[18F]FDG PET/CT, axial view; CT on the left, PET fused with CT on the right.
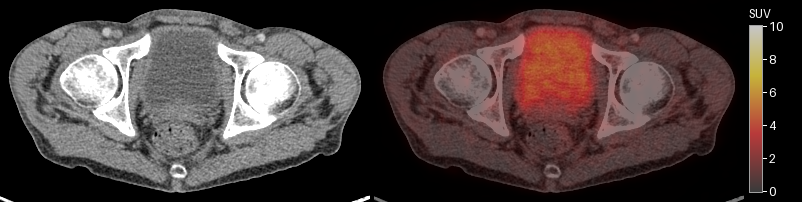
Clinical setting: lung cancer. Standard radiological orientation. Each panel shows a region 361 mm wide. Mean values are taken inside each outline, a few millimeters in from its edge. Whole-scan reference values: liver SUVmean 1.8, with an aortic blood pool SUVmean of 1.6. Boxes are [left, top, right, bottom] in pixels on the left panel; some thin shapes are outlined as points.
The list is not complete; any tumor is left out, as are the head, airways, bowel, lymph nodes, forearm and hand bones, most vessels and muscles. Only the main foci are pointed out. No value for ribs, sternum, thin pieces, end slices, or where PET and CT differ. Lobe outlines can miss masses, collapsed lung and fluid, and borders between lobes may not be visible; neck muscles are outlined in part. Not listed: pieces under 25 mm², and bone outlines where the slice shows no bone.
The slice passes through the pelvis.
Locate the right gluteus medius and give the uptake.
At [13, 64, 46, 116]; SUVmean 0.7.
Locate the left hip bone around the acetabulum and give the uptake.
Outline 218,42 232,50 252,51 262,56 262,64 257,69 246,70 243,74 240,95 247,105 249,102 273,116 271,123 224,138 232,112 235,73 218,55; SUVmean 0.9.
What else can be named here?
Coccyx or lowest sacrum: [172, 164, 185, 176]
Right gluteus minimus: [40, 65, 54, 106]
Right iliopsoas: [66, 27, 102, 46]; SUVmean 0.8
Left femoral artery: [257, 33, 265, 41]
Right femur: [59, 54, 117, 106]; SUVmean 0.6
Urinary bladder: [144, 30, 215, 104]; peak SUV 5.1 in this picture
Right gluteus maximus: outline 46,120 85,128 109,144 140,154 159,168 159,178 155,180 89,156 61,152 50,144 41,130 40,124; SUVmean 0.6
Right femoral vein: [112, 30, 122, 38]
Left gluteus maximus: outline 312,122 323,122 325,132 305,149 230,170 208,180 195,180 192,176 204,162 232,148 256,144 287,128; SUVmean 0.7
Left gluteus minimus: [309, 68, 322, 103]
Right femoral artery: [103, 28, 109, 36]
Left gluteus medius: [318, 114, 325, 121]
Right hip bone around the acetabulum: outline 146,34 151,36 149,50 135,59 128,71 128,112 134,135 126,135 93,113 110,97 119,96 123,87 120,68 103,58 103,50 132,44; SUVmean 1.0
Left iliopsoas: [263, 33, 302, 55]; SUVmean 0.8
Left external iliac or femoral vein: [243, 36, 254, 44]
Left femur: [246, 61, 300, 115]; SUVmean 0.5